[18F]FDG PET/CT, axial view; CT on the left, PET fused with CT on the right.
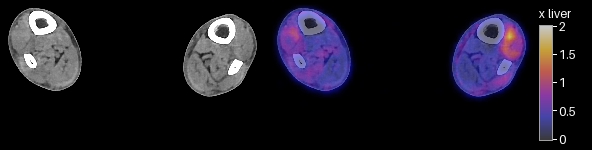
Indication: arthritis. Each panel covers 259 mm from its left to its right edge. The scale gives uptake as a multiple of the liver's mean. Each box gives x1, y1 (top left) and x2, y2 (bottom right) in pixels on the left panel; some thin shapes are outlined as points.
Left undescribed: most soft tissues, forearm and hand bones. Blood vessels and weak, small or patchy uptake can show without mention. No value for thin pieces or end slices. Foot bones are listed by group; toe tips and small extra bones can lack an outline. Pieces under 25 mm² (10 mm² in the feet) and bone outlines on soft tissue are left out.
The slice passes through the lower legs.
| Structure | Location | Uptake |
|---|---|---|
| left fibula | x1=228 y1=59 x2=241 y2=74 | - |
| right fibula | x1=24 y1=52 x2=35 y2=67 | - |
| left tibia | x1=208 y1=17 x2=235 y2=44 | about 0.1 x liver |
| right tibia | x1=29 y1=9 x2=55 y2=35 | about 0.1 x liver |
There is a focus of increased uptake in the left lower leg, next to the left tibia (up to 1.8 x liver), at x1=231 y1=24 x2=252 y2=58. Focal uptake in the left lower leg, next to the left fibula, at x1=228 y1=76 x2=237 y2=81: up to 0.9 x liver. Blood vessels and other physiologic uptake can look like this, as can disease.